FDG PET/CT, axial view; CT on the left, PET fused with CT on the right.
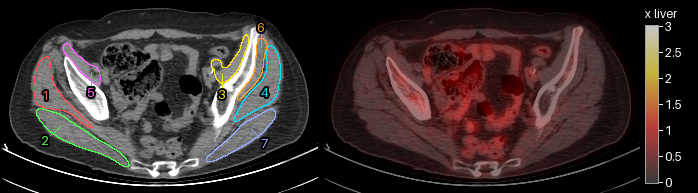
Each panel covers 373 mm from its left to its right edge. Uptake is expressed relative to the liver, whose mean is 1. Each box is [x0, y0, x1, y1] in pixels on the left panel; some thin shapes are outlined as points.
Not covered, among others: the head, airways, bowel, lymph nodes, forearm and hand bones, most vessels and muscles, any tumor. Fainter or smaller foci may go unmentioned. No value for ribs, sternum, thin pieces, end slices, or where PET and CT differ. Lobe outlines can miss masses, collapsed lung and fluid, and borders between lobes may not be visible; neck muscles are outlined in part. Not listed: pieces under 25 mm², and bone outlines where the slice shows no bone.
Pelvic level.
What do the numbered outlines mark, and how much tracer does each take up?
1: right gluteus medius, mean uptake 0.3 times the liver's
2: right gluteus maximus, mean uptake 0.2 times the liver's
3: left iliopsoas, mean uptake 0.2 times the liver's
4: left gluteus medius, mean uptake 0.2 times the liver's
5: right iliopsoas, mean uptake 0.3 times the liver's
6: left gluteus minimus
7: left gluteus maximus, mean uptake 0.2 times the liver's
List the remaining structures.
Left external iliac artery: [206, 68, 212, 74]
Right external iliac artery: [102, 70, 107, 74]
Left external iliac vein: [207, 74, 214, 82]
Right external iliac vein: [102, 75, 109, 84]
Right gluteus minimus: outline 53,55 59,58 65,79 82,108 71,101 59,85
Left ilium: outline 254,27 260,28 260,31 256,40 251,76 235,96 227,119 217,129 214,126 213,100 217,91 239,71 248,50 250,30; mean uptake 0.3 times the liver's
Right ilium: [64, 57, 107, 120]; mean uptake 0.6 times the liver's
Sacrum: [131, 158, 198, 175]